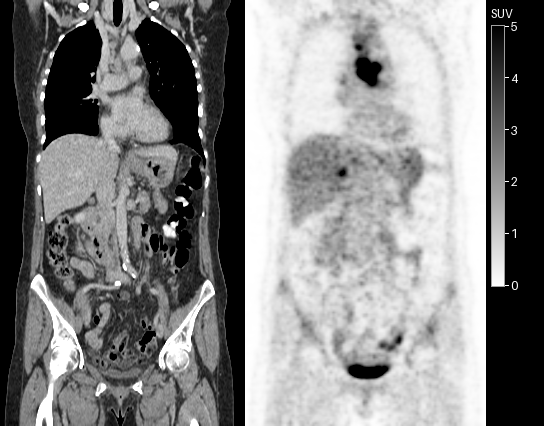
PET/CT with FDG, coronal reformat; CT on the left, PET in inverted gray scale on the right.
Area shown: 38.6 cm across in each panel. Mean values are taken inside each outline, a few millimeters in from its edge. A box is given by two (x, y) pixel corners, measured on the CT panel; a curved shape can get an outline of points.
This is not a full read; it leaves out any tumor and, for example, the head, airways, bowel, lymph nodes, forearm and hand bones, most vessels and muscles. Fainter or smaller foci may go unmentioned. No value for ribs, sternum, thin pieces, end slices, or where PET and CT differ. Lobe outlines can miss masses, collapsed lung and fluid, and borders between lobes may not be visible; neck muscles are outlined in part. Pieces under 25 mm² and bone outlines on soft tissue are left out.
The plane lies in the middle of the trunk.
Urinary bladder, (101, 366)-(141, 378), peak above SUV 5, the top of the scale. Right kidney at (76, 214)-(83, 222) and (77, 248)-(82, 252). Liver (38, 133)-(120, 222) and (135, 146)-(176, 157): SUVmean 2.2. Left lower lobe (168, 99)-(203, 157): SUVmean 0.4. Right lower lobe (43, 111)-(97, 147): SUVmean 0.3. Right middle lobe (45, 92)-(97, 117): SUVmean 0.4. The left upper lobe is at (135, 21)-(195, 117), SUVmean 0.4. Right upper lobe, (45, 23)-(101, 95), SUVmean 0.3. The pancreas is at (135, 191)-(148, 213) and (97, 220)-(105, 228), SUVmean 1.9. The stomach is at (131, 154)-(176, 205), SUVmean 2.3. Left thyroid lobe at (122, 0)-(128, 22). Right thyroid lobe, (104, 0)-(112, 20), SUVmean 1.0. Myocardium outline (149, 105) (159, 109) (169, 122) (167, 140) (156, 144) (140, 142) (132, 132) (132, 129) (134, 129) (139, 135) (148, 139) (159, 139) (163, 136) (164, 126) (155, 113) (147, 110): SUVmean 1.1. Left atrium (109, 94)-(145, 128): SUVmean 1.5. Right atrium, (100, 114)-(126, 138), SUVmean 1.2. Left ventricle, (134, 109)-(163, 138), SUVmean 1.5. Aorta (116, 180)-(129, 265) and (120, 43)-(137, 59): SUVmean 1.5. Left iliac artery: (153, 312)-(158, 326) and (149, 287)-(155, 294). Left common iliac artery: (129, 272)-(136, 277). Right iliac artery at (83, 283)-(103, 292) and (107, 280)-(122, 288). Left external iliac vein: (156, 325)-(162, 337). The left common iliac vein is at (119, 272)-(129, 282). The right common iliac vein is at (107, 272)-(117, 282). The right iliac vein is at (84, 312)-(89, 326). Inferior vena cava, (96, 169)-(113, 224) and (102, 131)-(118, 149) and (109, 250)-(116, 264), SUVmean 2.0. Portal and splenic vein: (135, 197)-(138, 202). Pulmonary artery (99, 68)-(140, 91): SUVmean 1.7. Left gluteus medius (204, 298)-(216, 354): SUVmean 0.9. Right gluteus medius (23, 293)-(40, 359): SUVmean 0.9. The left gluteus minimus is at (193, 310)-(205, 357), SUVmean 0.9. The right gluteus minimus is at (37, 306)-(52, 356), SUVmean 0.8. The left iliopsoas is at (156, 285)-(199, 337) and (180, 364)-(197, 389), SUVmean 0.9. The right iliopsoas is at (49, 287)-(87, 329) and (53, 381)-(58, 391), SUVmean 0.9. Left ilium and acetabulum, outline (206, 280) (211, 283) (214, 294) (206, 299) (195, 313) (189, 338) (189, 350) (176, 348) (166, 358) (164, 367) (160, 367) (158, 365) (160, 351) (168, 338) (198, 303) (203, 283), SUVmean 1.7. Left inferior pubic (ischiopubic) ramus: (131, 381)-(141, 393). The right ilium and acetabulum are at outline (36, 274) (39, 274) (44, 281) (47, 296) (56, 311) (63, 317) (75, 334) (83, 360) (81, 367) (79, 367) (79, 362) (71, 350) (67, 348) (56, 350) (51, 346) (51, 340) (54, 335) (51, 313) (45, 302) (31, 288) (31, 281), SUVmean 1.6. Right inferior pubic (ischiopubic) ramus at (95, 383)-(106, 395). Left clavicle at (149, 2)-(157, 8). The right clavicle is at (79, 2)-(87, 10). Left femur (166, 349)-(188, 371) and (190, 418)-(197, 425): SUVmean 0.6. The right femur is at outline (61, 345) (75, 349) (76, 365) (73, 369) (68, 367) (52, 383) (51, 425) (35, 425) (38, 407) (48, 391) (51, 380) (49, 362) (52, 349), SUVmean 0.7. The right ribs are at (76, 21)-(85, 27) and (59, 36)-(63, 40) and (50, 53)-(53, 57) and (45, 69)-(48, 74) and (43, 81)-(45, 85) and (41, 92)-(44, 100) and (41, 116)-(44, 125) and (41, 135)-(44, 144) and (36, 154)-(39, 160) and (37, 186)-(40, 194). The left ribs are at (151, 17)-(160, 23) and (171, 30)-(176, 37) and (185, 45)-(189, 52) and (192, 60)-(195, 67) and (196, 73)-(199, 78) and (196, 84)-(200, 91) and (198, 105)-(202, 117) and (198, 129)-(202, 138) and (204, 150)-(206, 157) and (205, 176)-(208, 187).
An area of increased uptake lies in the chest, near the midline, next to the pulmonary artery and the aorta, covering (109, 36)-(136, 87); peak above SUV 5, the top of the scale.
Further areas of uptake in the abdomen or pelvis: (93, 169)-(100, 175) and (151, 336)-(155, 342); brightest of these: peak above SUV 5, the top of the scale.